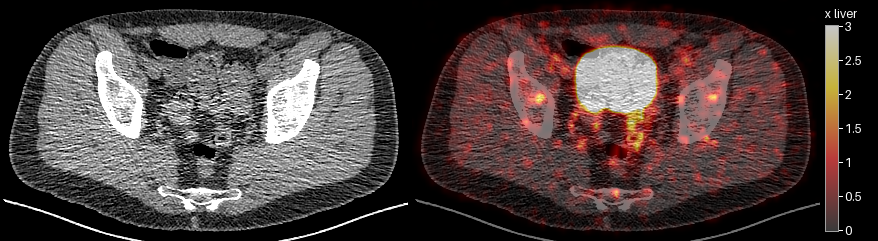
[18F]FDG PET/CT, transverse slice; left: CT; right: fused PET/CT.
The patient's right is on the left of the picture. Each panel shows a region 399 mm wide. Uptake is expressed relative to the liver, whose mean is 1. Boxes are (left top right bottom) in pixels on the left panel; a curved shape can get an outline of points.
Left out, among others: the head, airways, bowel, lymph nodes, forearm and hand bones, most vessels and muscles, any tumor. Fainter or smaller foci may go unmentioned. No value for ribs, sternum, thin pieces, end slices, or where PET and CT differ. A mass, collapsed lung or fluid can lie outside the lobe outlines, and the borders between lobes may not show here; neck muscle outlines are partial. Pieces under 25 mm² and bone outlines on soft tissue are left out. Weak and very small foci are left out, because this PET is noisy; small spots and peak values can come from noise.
The slice passes through the pelvis.
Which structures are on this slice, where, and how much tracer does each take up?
Left external iliac artery at (269 54 280 64). Right external iliac artery: (139 54 148 64). Left external iliac vein at (256 60 272 77). The right external iliac vein is at (146 60 160 77). Left gluteus maximus outline 369,126 371,144 368,158 357,170 300,188 257,207 244,204 247,189 270,172 287,163 325,154: mean uptake 0.2 times the liver's. Right gluteus maximus outline 46,126 142,169 160,197 158,204 146,204 129,191 50,162 41,150 41,134: mean uptake 0.2 times the liver's. The left gluteus medius is at (301 55 371 153), mean uptake 0.3 times the liver's. The right gluteus medius is at (42 46 88 136), mean uptake 0.4 times the liver's. The left gluteus minimus is at (304 57 334 138), mean uptake 0.4 times the liver's. Right gluteus minimus (73 46 109 127): mean uptake 0.3 times the liver's. Left iliopsoas, (270 37 318 82), mean uptake 0.3 times the liver's. Right iliopsoas (99 31 145 88): mean uptake 0.3 times the liver's. Left ilium, (266 60 319 144), mean uptake 0.4 times the liver's. Right ilium (96 51 142 138): mean uptake 0.6 times the liver's. Sacrum (158 186 240 210): mean uptake 0.4 times the liver's.
Further areas of uptake in the abdomen or pelvis: (163 46 244 119) and (216 118 223 126); highest among them: peak above 3 times the liver's mean, the top of the scale.